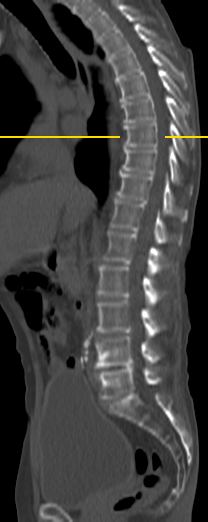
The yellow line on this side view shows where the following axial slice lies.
The line runs through the body of T9.
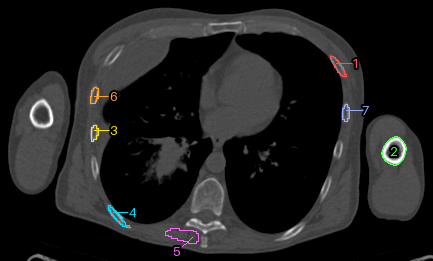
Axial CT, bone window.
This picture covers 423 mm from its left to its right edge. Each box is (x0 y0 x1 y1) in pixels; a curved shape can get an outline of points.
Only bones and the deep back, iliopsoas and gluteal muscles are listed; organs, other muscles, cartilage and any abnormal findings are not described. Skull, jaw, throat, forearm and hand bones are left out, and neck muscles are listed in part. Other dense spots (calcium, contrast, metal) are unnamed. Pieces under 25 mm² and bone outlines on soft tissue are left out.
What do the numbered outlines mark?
1: left 5th rib
2: left humerus
3: right 7th rib
4: right 9th rib
5: right deep back muscles
6: right 6th rib
7: left 6th rib
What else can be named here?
Part of T8: (200 236 206 247)
T9 vertebra: (191 177 222 215) and (185 217 226 233)
Left 7th rib: (333 140 341 158)
Left 8th rib: (320 177 330 201)
Left 9th rib: (276 224 304 240)
Right 4th rib: (148 30 155 36)
Right 5th rib: (103 47 122 64)
Right 8th rib: (91 157 98 179)
Sternum: (207 21 241 33)
Right humerus: (29 98 53 129)
Left deep back muscles: (210 233 250 247)